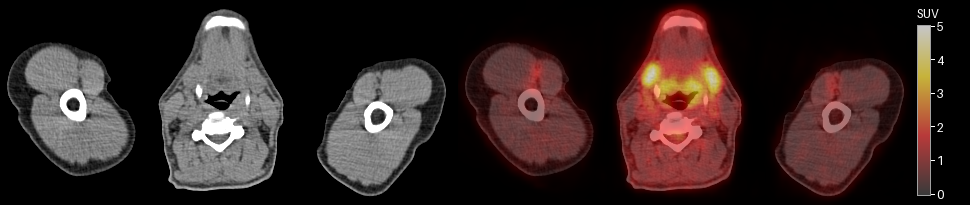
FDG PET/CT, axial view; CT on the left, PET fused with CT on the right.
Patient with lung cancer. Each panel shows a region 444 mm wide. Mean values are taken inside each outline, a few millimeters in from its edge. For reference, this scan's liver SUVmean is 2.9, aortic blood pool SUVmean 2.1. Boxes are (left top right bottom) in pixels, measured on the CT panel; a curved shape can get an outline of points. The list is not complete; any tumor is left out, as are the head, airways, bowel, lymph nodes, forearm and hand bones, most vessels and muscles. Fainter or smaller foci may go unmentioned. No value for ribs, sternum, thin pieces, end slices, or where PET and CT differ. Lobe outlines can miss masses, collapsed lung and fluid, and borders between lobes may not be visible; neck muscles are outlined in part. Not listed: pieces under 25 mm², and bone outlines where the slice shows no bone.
Level of the middle cervical spine.
[{"structure": "left humerus", "location": "(364 101 392 132)", "uptake": "mean SUV 0.8"}, {"structure": "right humerus", "location": "(60 88 85 120)", "uptake": "mean SUV 0.6"}, {"structure": "cervical vertebrae (parts of two levels)", "location": "(209 112 222 116) and (193 117 242 150)"}]
A focus of increased uptake lies at the level of the middle of the neck, right of the midline, in front of the spine, at (187 67 197 83); peak above the display maximum of SUV 5. There is a focus of increased uptake at the level of the middle of the neck, left of the midline, in front of the spine (SUV up to 4.7 here), at (249 70 258 86).